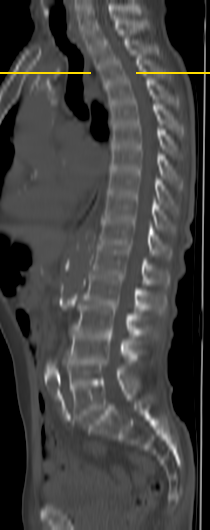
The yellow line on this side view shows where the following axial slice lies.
The line runs through the body of T4.
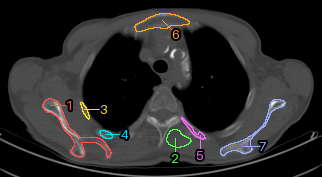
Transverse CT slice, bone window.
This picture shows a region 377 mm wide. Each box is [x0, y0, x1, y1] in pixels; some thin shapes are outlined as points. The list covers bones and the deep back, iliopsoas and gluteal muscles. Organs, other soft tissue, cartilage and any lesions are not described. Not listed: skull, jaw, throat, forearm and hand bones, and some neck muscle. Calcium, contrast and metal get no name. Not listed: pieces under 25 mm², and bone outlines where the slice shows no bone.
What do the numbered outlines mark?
1: right scapula
2: left deep back muscles
3: right 3rd rib
4: right 4th rib
5: left 5th rib
6: sternum
7: left scapula
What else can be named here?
T4 vertebra: [149, 87, 176, 111] and outline 147,119 156,120 160,123 176,119 178,121 167,130 162,144 159,146 159,131
Part of T5: [181, 128, 189, 136] and [168, 117, 176, 121]
Left 2nd rib: [230, 43, 244, 65]
Left 3rd rib: [246, 90, 253, 108]
Left 4th rib: [221, 122, 240, 136]
Right 2nd rib: [79, 54, 93, 81]
Right deep back muscles: [135, 127, 158, 146]